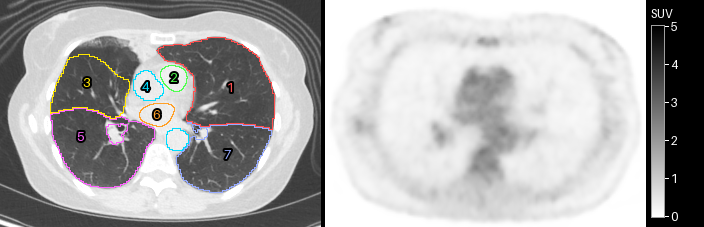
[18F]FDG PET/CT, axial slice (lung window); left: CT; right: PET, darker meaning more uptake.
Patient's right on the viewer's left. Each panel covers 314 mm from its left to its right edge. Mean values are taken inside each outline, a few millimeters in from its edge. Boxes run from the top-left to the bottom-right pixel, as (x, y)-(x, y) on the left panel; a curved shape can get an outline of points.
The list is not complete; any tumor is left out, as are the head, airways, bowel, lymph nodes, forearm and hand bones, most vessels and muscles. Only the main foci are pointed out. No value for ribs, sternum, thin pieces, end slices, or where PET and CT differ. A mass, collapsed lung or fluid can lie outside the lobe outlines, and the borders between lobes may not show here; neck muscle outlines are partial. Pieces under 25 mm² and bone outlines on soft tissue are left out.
The slice passes through the chest.
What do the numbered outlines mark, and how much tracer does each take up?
1: left upper lobe, SUVmean 0.3
2: pulmonary artery, SUVmean 1.9
3: right middle lobe, SUVmean 0.3
4: aorta, SUVmean 2.0
5: right lower lobe, SUVmean 0.4
6: left atrium, SUVmean 1.9
7: left lower lobe, SUVmean 0.4
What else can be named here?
Right upper lobe: (69, 36)-(139, 83); SUVmean 0.3
Left deep back muscles: (161, 190)-(198, 209); SUVmean 0.8
Right deep back muscles: (122, 188)-(152, 206); SUVmean 1.0
Right scapula: (29, 116)-(36, 131)
Sternum: (151, 34)-(174, 43)
Vertebra: (143, 145)-(173, 173) and (140, 180)-(176, 193); SUVmean 2.2
Right ribs: (65, 43)-(76, 55) and (46, 85)-(53, 100) and (44, 119)-(49, 134) and (53, 147)-(62, 167) and (75, 181)-(94, 195)
Left ribs: (244, 43)-(259, 54) and (273, 84)-(279, 97) and (274, 115)-(279, 131) and (257, 150)-(268, 170) and (221, 187)-(240, 198)